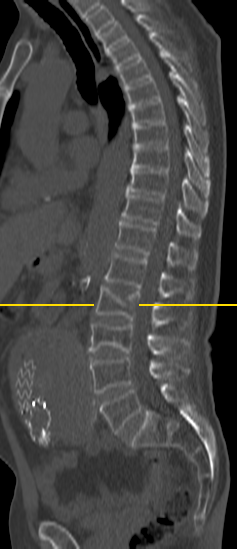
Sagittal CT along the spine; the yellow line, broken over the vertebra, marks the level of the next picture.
Level: L2.
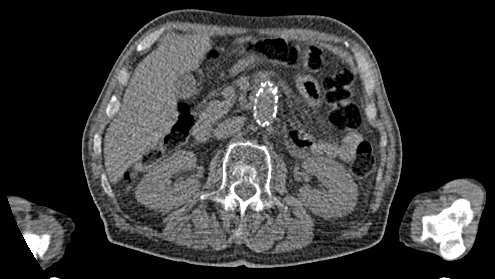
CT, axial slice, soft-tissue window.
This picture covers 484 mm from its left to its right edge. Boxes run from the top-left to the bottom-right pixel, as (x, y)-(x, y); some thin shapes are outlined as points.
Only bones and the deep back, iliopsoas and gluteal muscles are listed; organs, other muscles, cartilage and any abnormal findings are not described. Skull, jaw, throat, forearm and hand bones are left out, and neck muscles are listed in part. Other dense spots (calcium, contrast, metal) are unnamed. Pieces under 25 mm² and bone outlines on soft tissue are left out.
Part of L1 at (230, 200)-(234, 207). The L2 vertebra is at (201, 142)-(280, 215). Right 10th rib: (95, 141)-(99, 148). The right 11th rib is at (102, 176)-(110, 193). Left humerus: (419, 199)-(474, 242). The right humerus is at (25, 233)-(49, 255). The left deep back muscles are at (249, 208)-(308, 249). Right deep back muscles at (169, 203)-(234, 247). The left psoas is at (275, 157)-(285, 190). Right psoas: (209, 157)-(215, 182).